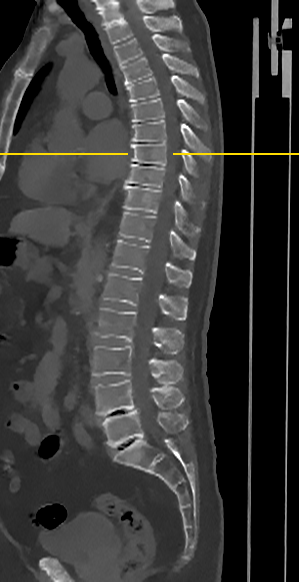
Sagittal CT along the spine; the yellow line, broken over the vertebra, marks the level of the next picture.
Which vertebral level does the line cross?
The line runs through the body of T8.
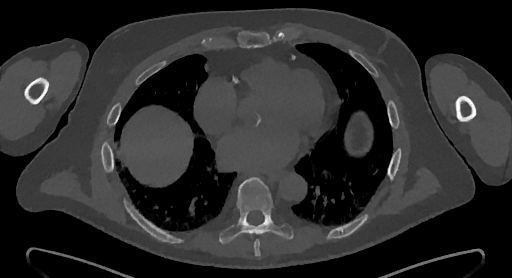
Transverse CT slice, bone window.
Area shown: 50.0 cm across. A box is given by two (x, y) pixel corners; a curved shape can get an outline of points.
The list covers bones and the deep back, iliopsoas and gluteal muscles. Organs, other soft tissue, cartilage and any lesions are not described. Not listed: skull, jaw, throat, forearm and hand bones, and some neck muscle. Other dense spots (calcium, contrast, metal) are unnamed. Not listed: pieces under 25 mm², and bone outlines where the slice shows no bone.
[{"structure": "part of T7", "location": "(253, 240)-(260, 256)"}, {"structure": "T8 vertebra", "location": "(219, 178)-(292, 243)"}, {"structure": "left 5th rib", "location": "(349, 50)-(377, 75)"}, {"structure": "left 6th rib", "location": "(388, 101)-(399, 128)"}, {"structure": "left 7th rib", "location": "(388, 147)-(400, 178)"}, {"structure": "left 8th rib", "location": "outline (366, 213) (367, 219) (350, 234) (330, 239) (323, 236) (323, 233) (345, 226)"}, {"structure": "right 5th rib", "location": "(137, 61)-(166, 83)"}, {"structure": "right 6th rib", "location": "(107, 103)-(120, 125)"}, {"structure": "right 7th rib", "location": "(101, 141)-(113, 171)"}, {"structure": "right 8th rib", "location": "outline (123, 200) (128, 201) (154, 226) (186, 240) (173, 243) (158, 240) (129, 214)"}, {"structure": "sternum", "location": "(237, 31)-(270, 48)"}, {"structure": "left humerus", "location": "(456, 95)-(476, 122)"}, {"structure": "right humerus", "location": "(24, 77)-(48, 104)"}, {"structure": "left deep back muscles", "location": "(261, 235)-(311, 254)"}, {"structure": "right deep back muscles", "location": "(206, 236)-(251, 255)"}]